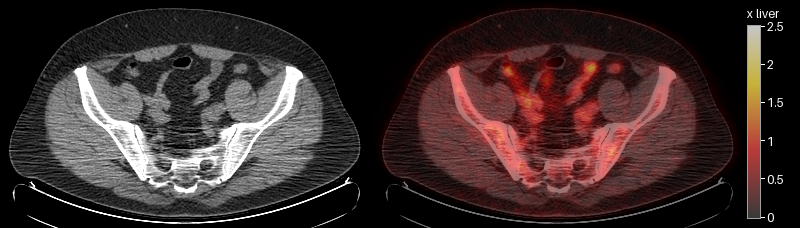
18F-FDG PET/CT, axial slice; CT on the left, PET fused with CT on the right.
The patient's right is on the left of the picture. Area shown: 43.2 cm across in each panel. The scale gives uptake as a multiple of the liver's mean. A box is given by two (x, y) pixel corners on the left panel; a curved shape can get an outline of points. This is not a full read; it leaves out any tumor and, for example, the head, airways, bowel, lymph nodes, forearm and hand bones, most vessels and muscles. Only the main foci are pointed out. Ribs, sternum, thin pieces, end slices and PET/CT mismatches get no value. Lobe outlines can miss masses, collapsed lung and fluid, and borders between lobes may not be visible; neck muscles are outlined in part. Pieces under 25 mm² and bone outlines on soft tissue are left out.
Pelvic level.
Left iliac artery at (214, 101)-(224, 110). The right iliac artery is at (146, 102)-(153, 112). The left iliac vein is at (208, 106)-(222, 120). The right iliac vein is at (151, 108)-(161, 118). Left paraspinal muscles: (200, 186)-(207, 192). The right paraspinal muscles are at (168, 188)-(173, 192). The left gluteus maximus is at (224, 152)-(308, 196), about 0.2 x liver. The right gluteus maximus is at (56, 148)-(152, 200), about 0.3 x liver. Left gluteus medius (252, 90)-(319, 156): about 0.3 x liver. Right gluteus medius (46, 88)-(119, 157): about 0.3 x liver. The left gluteus minimus is at (268, 106)-(296, 130). Right gluteus minimus outline (70, 80) (75, 83) (83, 109) (105, 134) (85, 125) (70, 109) (65, 93) (66, 84): about 0.4 x liver. Left iliopsoas muscle (224, 74)-(285, 122): about 0.3 x liver. Right iliopsoas muscle (90, 75)-(141, 120): about 0.4 x liver. Left iliac bone outline (287, 67) (301, 73) (290, 108) (255, 138) (238, 167) (224, 179) (228, 146) (234, 136) (235, 126) (260, 121) (272, 110) (284, 87): about 0.7 x liver. Right iliac bone outline (83, 66) (87, 81) (102, 109) (112, 118) (132, 125) (143, 156) (140, 174) (133, 169) (111, 135) (86, 112) (74, 72): about 0.8 x liver. Sacrum outline (231, 127) (234, 132) (227, 143) (223, 179) (218, 183) (211, 185) (200, 181) (193, 191) (184, 192) (175, 189) (171, 182) (156, 187) (144, 175) (144, 156) (135, 133) (136, 128) (142, 133) (153, 165) (166, 173) (172, 167) (172, 160) (169, 159) (185, 160) (197, 155) (199, 150) (217, 144) (221, 139) (221, 132): about 0.6 x liver.